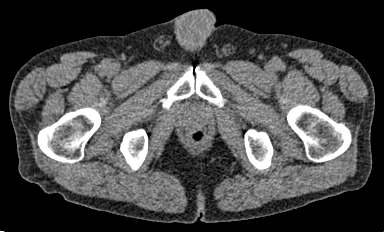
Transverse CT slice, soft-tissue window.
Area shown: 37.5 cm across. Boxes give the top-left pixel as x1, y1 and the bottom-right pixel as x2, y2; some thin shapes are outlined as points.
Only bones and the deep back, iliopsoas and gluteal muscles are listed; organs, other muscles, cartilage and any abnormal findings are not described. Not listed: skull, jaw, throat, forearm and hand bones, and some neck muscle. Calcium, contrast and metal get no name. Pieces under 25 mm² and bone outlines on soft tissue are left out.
Pelvic level.
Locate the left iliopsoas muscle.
At x1=284 y1=71 x2=316 y2=99.
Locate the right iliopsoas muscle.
At x1=71 y1=74 x2=101 y2=101.
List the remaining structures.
Right femur: x1=38 y1=107 x2=101 y2=163
Right gluteus maximus: x1=46 y1=162 x2=182 y2=210
Left gluteus maximus: x1=217 y1=163 x2=350 y2=210
Left ischium: x1=245 y1=129 x2=272 y2=170
Left pubis: x1=196 y1=71 x2=222 y2=105
Left femur: x1=287 y1=105 x2=350 y2=161
Right ischium: x1=120 y1=129 x2=147 y2=170
Right pubis: x1=163 y1=71 x2=193 y2=105